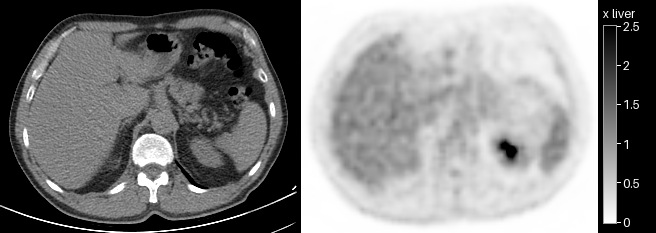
18F-FDG PET/CT, transverse slice; left: CT; right: PET, darker meaning more uptake.
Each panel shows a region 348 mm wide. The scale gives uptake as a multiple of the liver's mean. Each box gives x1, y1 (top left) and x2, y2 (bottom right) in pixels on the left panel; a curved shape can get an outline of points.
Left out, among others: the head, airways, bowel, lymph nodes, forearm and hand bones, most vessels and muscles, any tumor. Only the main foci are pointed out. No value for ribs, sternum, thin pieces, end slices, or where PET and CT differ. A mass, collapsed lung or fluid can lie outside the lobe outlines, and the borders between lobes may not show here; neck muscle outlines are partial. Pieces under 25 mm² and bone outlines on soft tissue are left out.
Abdomen.
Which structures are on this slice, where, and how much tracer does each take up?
[{"structure": "left adrenal gland", "location": "x1=180 y1=113 x2=190 y2=121"}, {"structure": "right adrenal gland", "location": "x1=119 y1=118 x2=133 y2=130"}, {"structure": "left kidney", "location": "x1=191 y1=138 x2=222 y2=167", "uptake": "mean uptake 1.9 times the liver's"}, {"structure": "liver", "location": "x1=29 y1=31 x2=151 y2=188", "uptake": "mean uptake on this slice 1.0 times the whole liver's mean"}, {"structure": "left lower lobe", "location": "x1=184 y1=171 x2=193 y2=182"}, {"structure": "pancreas", "location": "x1=165 y1=75 x2=196 y2=108"}, {"structure": "spleen", "location": "x1=215 y1=102 x2=266 y2=170", "uptake": "mean uptake 0.9 times the liver's"}, {"structure": "stomach", "location": "x1=143 y1=32 x2=181 y2=76 and x1=189 y1=84 x2=201 y2=100", "uptake": "mean uptake 0.5 times the liver's"}, {"structure": "aorta", "location": "x1=151 y1=110 x2=174 y2=133", "uptake": "mean uptake 0.8 times the liver's"}, {"structure": "inferior vena cava", "location": "x1=121 y1=102 x2=142 y2=117"}, {"structure": "portal and splenic vein", "location": "x1=110 y1=84 x2=118 y2=89"}, {"structure": "left deep back muscles", "location": "x1=159 y1=184 x2=228 y2=210", "uptake": "mean uptake 0.3 times the liver's"}, {"structure": "right deep back muscles", "location": "x1=82 y1=186 x2=146 y2=213", "uptake": "mean uptake 0.3 times the liver's"}, {"structure": "vertebrae (parts of two levels)", "location": "x1=133 y1=134 x2=171 y2=165 and x1=161 y1=172 x2=168 y2=183 and x1=138 y1=173 x2=144 y2=183 and x1=140 y1=178 x2=165 y2=202"}, {"structure": "right ribs", "location": "x1=33 y1=71 x2=38 y2=77 and x1=27 y1=86 x2=33 y2=100 and x1=23 y1=129 x2=27 y2=145 and x1=46 y1=180 x2=61 y2=191 and x1=108 y1=182 x2=126 y2=193"}, {"structure": "left ribs", "location": "x1=260 y1=69 x2=266 y2=81 and x1=270 y1=103 x2=274 y2=115 and x1=250 y1=162 x2=260 y2=174 and x1=187 y1=185 x2=206 y2=192"}]
Increased uptake in or close to the left kidney lies at x1=199 y1=141 x2=215 y2=158; peak above 2.5 times the liver's mean, the top of the scale.